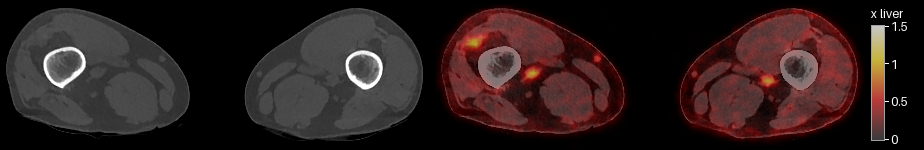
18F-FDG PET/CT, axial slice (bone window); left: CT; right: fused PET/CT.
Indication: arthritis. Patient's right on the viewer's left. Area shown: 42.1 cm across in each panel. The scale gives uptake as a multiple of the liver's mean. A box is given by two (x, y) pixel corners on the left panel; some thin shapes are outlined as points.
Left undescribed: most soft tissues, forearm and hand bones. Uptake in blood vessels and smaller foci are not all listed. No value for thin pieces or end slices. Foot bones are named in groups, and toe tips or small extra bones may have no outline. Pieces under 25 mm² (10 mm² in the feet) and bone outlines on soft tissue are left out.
Thigh level.
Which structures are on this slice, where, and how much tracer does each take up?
Structures:
Left femur: (345, 49)-(382, 89); mean uptake 0.1 times the liver's
Right femur: (42, 46)-(86, 88); mean uptake 0.1 times the liver's